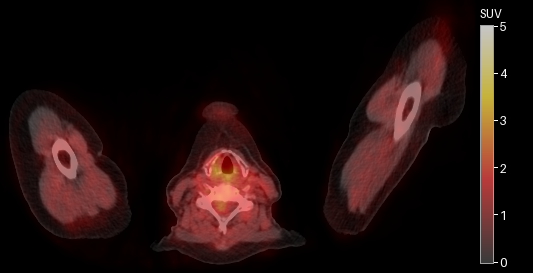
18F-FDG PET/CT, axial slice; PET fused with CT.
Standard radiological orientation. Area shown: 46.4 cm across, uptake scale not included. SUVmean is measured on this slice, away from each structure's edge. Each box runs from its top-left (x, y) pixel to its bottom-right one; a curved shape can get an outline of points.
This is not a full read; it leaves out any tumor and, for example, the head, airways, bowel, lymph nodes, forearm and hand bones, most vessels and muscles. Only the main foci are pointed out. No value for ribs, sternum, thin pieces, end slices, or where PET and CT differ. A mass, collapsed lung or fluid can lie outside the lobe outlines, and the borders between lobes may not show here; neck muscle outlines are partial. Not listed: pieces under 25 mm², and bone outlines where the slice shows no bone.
Middle of the neck.
Outlined structures:
- Left humerus: (394, 81) to (420, 141)
- Right humerus: (52, 137) to (77, 179); SUVmean 0.9
- Cervical vertebra: outline (204, 183) (212, 188) (228, 185) (237, 190) (249, 187) (248, 193) (254, 196) (247, 199) (252, 203) (251, 209) (236, 212) (226, 222) (225, 233) (220, 230) (218, 219) (208, 209) (196, 204) (196, 199) (201, 196) (198, 191) (207, 196) (210, 193)